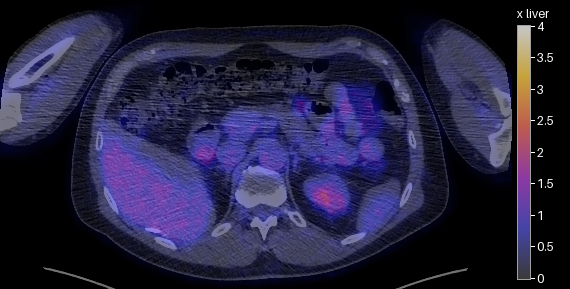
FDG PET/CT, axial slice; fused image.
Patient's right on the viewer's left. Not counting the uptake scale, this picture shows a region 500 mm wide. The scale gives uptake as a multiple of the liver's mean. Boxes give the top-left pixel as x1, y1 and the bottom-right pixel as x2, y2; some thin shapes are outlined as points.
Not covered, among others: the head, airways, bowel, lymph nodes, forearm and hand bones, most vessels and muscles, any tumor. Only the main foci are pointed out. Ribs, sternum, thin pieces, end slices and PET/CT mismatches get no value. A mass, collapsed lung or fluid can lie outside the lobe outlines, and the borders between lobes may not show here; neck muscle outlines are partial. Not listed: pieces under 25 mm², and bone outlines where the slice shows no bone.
Abdominal level.
Outlined structures:
Left adrenal gland: x1=292 y1=152 x2=303 y2=171
Right adrenal gland: x1=216 y1=166 x2=232 y2=187
Left kidney: x1=305 y1=174 x2=347 y2=210; mean uptake 1.4 times the liver's
Liver: x1=103 y1=119 x2=217 y2=239; here 0.9 times the whole liver's mean
Pancreas: outline 273,103 300,112 317,136 320,161 307,158 299,151 295,134 278,115 264,116 252,128 240,125 229,128 224,124 224,116 238,106; mean uptake 0.6 times the liver's
Spleen: x1=355 y1=175 x2=401 y2=231; mean uptake 0.6 times the liver's
Aorta: x1=259 y1=140 x2=286 y2=168; mean uptake 0.9 times the liver's
Inferior vena cava: x1=216 y1=142 x2=244 y2=164; mean uptake 0.9 times the liver's
Portal and splenic vein: x1=279 y1=120 x2=295 y2=144 and x1=229 y1=126 x2=251 y2=135
Left deep back muscles: x1=269 y1=230 x2=337 y2=262; mean uptake 0.3 times the liver's
Right deep back muscles: x1=194 y1=230 x2=259 y2=262; mean uptake 0.2 times the liver's
Left humerus: x1=489 y1=114 x2=511 y2=165; mean uptake 0.2 times the liver's
Right humerus: x1=0 y1=118 x2=17 y2=131
Vertebrae (parts of two levels): x1=249 y1=167 x2=263 y2=169 and x1=235 y1=186 x2=285 y2=208 and x1=251 y1=217 x2=277 y2=237
Right ribs: x1=97 y1=132 x2=102 y2=149 and x1=104 y1=187 x2=117 y2=213 and x1=212 y1=223 x2=230 y2=236 and x1=155 y1=238 x2=176 y2=248
Left ribs: x1=401 y1=93 x2=408 y2=100 and x1=409 y1=132 x2=414 y2=148 and x1=400 y1=184 x2=411 y2=206 and x1=285 y1=210 x2=305 y2=226 and x1=341 y1=234 x2=364 y2=243